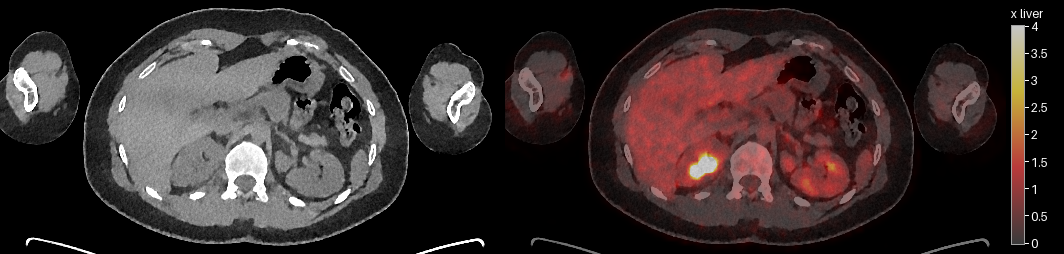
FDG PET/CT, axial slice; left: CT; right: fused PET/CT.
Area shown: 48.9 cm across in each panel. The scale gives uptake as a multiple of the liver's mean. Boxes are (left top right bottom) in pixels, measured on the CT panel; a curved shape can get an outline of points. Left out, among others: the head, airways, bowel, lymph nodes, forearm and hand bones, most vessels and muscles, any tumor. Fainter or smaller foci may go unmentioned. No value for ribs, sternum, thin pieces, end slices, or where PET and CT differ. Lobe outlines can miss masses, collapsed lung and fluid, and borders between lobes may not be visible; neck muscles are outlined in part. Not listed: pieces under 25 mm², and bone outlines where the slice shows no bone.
Abdominal level.
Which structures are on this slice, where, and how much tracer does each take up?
| Structure | Location | Uptake |
|---|---|---|
| left adrenal gland | (281 133 289 141) | - |
| left kidney | (287 151 344 196) and (276 154 289 169) | mean uptake 1.2 times the liver's |
| right kidney | (170 139 221 185) | above 4 times the liver's mean, the top of the scale |
| liver | (123 48 289 192) | here 1.0 times the whole liver's mean |
| pancreas | (244 90 289 114) and (304 136 324 144) | mean uptake 0.6 times the liver's |
| spleen | (351 151 366 178) | - |
| stomach | (264 53 323 92) | mean uptake 0.3 times the liver's |
| aorta | (249 122 269 141) | mean uptake 0.8 times the liver's |
| inferior vena cava | (215 118 238 133) | mean uptake 0.7 times the liver's |
| portal and splenic vein | (204 109 321 123) | - |
| left deep back muscles | (252 195 313 227) | mean uptake 0.2 times the liver's |
| right deep back muscles | (175 194 240 224) | mean uptake 0.2 times the liver's |
| left humerus | (447 79 475 122) | mean uptake 0.3 times the liver's |
| right humerus | (14 65 37 112) | mean uptake 0.3 times the liver's |
| vertebra | (222 143 266 201) | mean uptake 0.8 times the liver's |
| right ribs | (140 63 154 77) and (118 97 125 111) and (120 145 126 165) and (146 188 160 199) and (189 192 203 199) | - |
| left ribs | (340 66 353 80) and (368 100 374 114) and (369 145 374 164) and (335 189 350 202) and (289 197 304 205) | - |
Increased uptake in or close to the left kidney lies at (323 164 329 169); peak uptake 2.4 times the liver's mean. Increased uptake in or close to the right kidney lies at (183 152 213 179); peak above 4 times the liver's mean, the top of the scale.